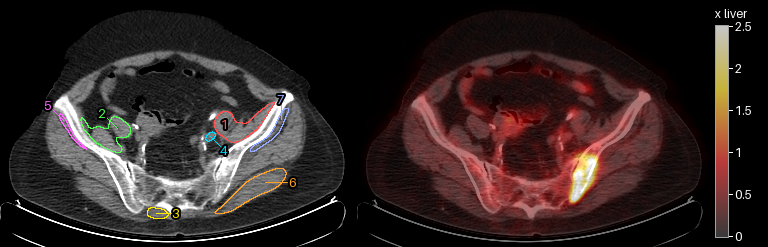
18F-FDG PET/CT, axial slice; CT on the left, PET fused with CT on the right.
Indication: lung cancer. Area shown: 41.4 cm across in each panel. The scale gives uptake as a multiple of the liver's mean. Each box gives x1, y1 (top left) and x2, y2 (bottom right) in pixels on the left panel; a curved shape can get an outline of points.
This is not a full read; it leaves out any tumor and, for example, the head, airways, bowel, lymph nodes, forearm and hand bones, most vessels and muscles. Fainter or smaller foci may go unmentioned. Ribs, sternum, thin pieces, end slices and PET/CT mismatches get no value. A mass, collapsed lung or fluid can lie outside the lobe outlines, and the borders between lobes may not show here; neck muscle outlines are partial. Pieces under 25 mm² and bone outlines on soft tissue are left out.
The slice passes through the pelvis.
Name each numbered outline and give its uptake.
1: left iliopsoas, mean uptake 0.4 times the liver's
2: right iliopsoas, mean uptake 0.3 times the liver's
3: right deep back muscles
4: left iliac vein
5: right gluteus minimus
6: left gluteus maximus, mean uptake 0.3 times the liver's
7: left gluteus minimus
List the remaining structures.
Left iliac artery: x1=210 y1=113 x2=216 y2=119
Right iliac artery: x1=132 y1=124 x2=137 y2=128
Right iliac vein: x1=134 y1=132 x2=141 y2=141
Left deep back muscles: x1=186 y1=213 x2=192 y2=215
Right gluteus maximus: x1=73 y1=176 x2=127 y2=215; mean uptake 0.3 times the liver's
Left gluteus medius: outline 293,112 298,112 302,120 302,137 298,151 289,158 270,163 237,179 241,167 283,131; mean uptake 0.3 times the liver's
Right gluteus medius: outline 51,121 56,122 78,148 106,170 111,184 65,166 52,157 45,137 46,126; mean uptake 0.3 times the liver's
Left ilium: outline 283,92 290,93 292,99 283,107 269,133 243,152 227,189 217,197 215,177 220,166 219,160 231,147 262,125; mean uptake 0.6 times the liver's away from the focus
Right ilium: outline 62,96 67,97 85,135 125,162 129,178 135,187 133,197 137,212 131,211 125,205 105,161 76,137 65,115 55,108 56,101; mean uptake 0.6 times the liver's
Sacrum: outline 215,160 219,161 214,171 215,194 202,208 185,208 174,218 164,207 140,202 142,189 138,182 133,181 129,168 133,164 148,176 184,182 202,176 210,162; mean uptake 0.6 times the liver's
There is a focus of increased uptake at the edge of the left ilium (peak over 2.5 x liver, where the scale ends), at x1=214 y1=157 x2=239 y2=201.